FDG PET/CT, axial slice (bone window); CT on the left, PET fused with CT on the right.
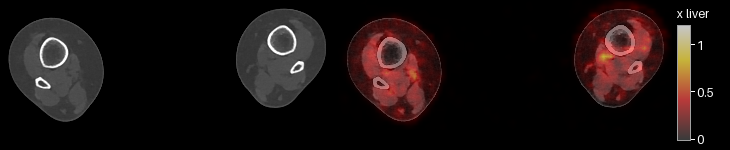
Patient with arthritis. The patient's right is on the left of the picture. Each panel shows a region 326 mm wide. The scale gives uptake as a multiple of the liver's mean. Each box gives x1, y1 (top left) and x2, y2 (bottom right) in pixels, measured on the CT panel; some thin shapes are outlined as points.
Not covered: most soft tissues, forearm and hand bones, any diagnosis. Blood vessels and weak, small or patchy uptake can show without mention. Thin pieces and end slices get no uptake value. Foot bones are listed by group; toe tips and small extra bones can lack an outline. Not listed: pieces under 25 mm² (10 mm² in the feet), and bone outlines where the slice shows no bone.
The slice passes through the lower legs.
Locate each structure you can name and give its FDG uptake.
Left fibula: x1=291 y1=60 x2=304 y2=73. The right fibula is at x1=34 y1=76 x2=50 y2=89. Left tibia x1=266 y1=25 x2=298 y2=55: mean uptake 0.2 times the liver's. The right tibia is at x1=39 y1=37 x2=69 y2=69, mean uptake 0.1 times the liver's.